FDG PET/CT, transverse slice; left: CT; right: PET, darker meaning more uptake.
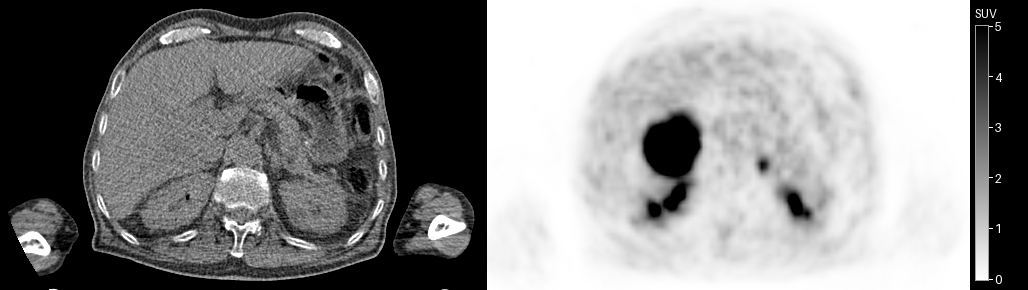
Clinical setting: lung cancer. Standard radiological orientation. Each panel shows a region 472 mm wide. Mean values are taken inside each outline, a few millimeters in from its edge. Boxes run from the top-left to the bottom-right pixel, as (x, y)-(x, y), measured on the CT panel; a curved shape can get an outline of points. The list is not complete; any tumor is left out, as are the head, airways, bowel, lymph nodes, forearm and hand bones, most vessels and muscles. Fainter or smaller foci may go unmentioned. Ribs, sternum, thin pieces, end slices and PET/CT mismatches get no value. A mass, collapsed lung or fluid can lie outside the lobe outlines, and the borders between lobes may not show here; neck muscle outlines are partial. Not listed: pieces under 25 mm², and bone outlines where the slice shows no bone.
Abdominal level.
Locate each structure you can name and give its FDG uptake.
Anatomy and uptake:
- Left adrenal: (271, 151)-(293, 172)
- Right adrenal: (205, 164)-(214, 170)
- Left kidney: (280, 180)-(345, 232); mean SUV 2.8
- Right kidney: (143, 173)-(211, 229); mean SUV 1.8
- Liver: outline (200, 40) (287, 43) (310, 51) (313, 61) (301, 73) (285, 78) (282, 84) (244, 98) (223, 92) (215, 75) (208, 92) (198, 96) (191, 104) (194, 106) (185, 111) (190, 114) (165, 124) (156, 137) (155, 151) (159, 161) (171, 174) (180, 176) (169, 178) (151, 189) (125, 218) (115, 218) (101, 193) (101, 148) (105, 143) (109, 114) (123, 82) (131, 68) (146, 54) and (203, 119)-(222, 138); mean SUV 1.1
- Pancreas: outline (265, 105) (284, 111) (296, 122) (299, 143) (304, 148) (310, 170) (333, 180) (336, 186) (317, 183) (295, 172) (289, 158) (291, 148) (286, 146) (282, 130) (268, 115) and (234, 107)-(244, 110); mean SUV 1.2
- Stomach with its contents: (252, 82)-(347, 163); mean SUV 0.9
- Aorta: (229, 137)-(261, 166); mean SUV 1.2
- IVC: (205, 137)-(225, 161)
- Portal or splenic vein: (186, 96)-(244, 126) and (278, 134)-(291, 156); mean SUV 1.2
- Left paraspinal muscles: (246, 234)-(313, 266); mean SUV 0.6
- Right paraspinal muscles: (166, 233)-(230, 261); mean SUV 0.6
- Left humerus: (428, 215)-(465, 240); mean SUV 0.2
- Right humerus: (18, 231)-(49, 255); mean SUV 0.3
- Vertebrae (parts of two levels): (222, 168)-(267, 186) and (215, 196)-(221, 201) and (226, 204)-(237, 207) and (226, 221)-(256, 256)
- Right ribs: (111, 74)-(121, 95) and (100, 116)-(107, 133) and (92, 152)-(99, 169) and (98, 196)-(107, 215) and (174, 230)-(197, 240) and (122, 232)-(137, 243)
- Left ribs: (377, 128)-(384, 144) and (380, 161)-(385, 177) and (373, 200)-(382, 217) and (347, 232)-(361, 245) and (283, 237)-(312, 247)
On PET there is increased uptake at (300, 192)-(322, 217), in or next to the left kidney (peak above the display maximum of SUV 5).
There is a focus of increased uptake over the left adrenal (SUV up to 4.8 here), at (273, 162)-(279, 168).
There is also increased uptake at (156, 114)-(213, 217) (peak above the display maximum of SUV 5).